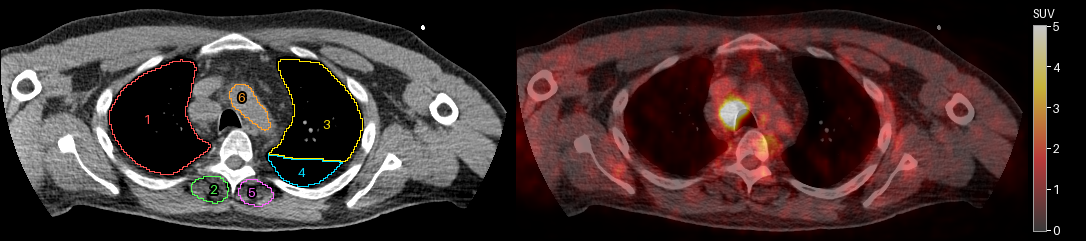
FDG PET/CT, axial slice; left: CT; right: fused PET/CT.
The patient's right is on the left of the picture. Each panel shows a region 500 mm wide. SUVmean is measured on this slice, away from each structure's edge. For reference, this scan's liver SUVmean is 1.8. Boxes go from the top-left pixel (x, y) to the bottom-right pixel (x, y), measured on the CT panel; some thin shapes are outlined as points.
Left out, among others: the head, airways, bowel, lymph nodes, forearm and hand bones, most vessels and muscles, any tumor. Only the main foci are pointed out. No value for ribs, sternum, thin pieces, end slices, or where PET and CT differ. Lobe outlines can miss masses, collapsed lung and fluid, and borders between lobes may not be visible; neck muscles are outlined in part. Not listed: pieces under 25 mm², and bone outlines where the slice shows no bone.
The slice passes through the chest.
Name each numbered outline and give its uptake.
1: right upper lobe, SUVmean about 0.4, well below the liver
2: right deep back muscles, SUVmean about 0.6
3: left upper lobe, SUVmean about 0.3, well below the liver
4: left lower lobe, SUVmean about 0.3, well below the liver
5: left deep back muscles, SUVmean about 0.7
6: aorta, SUVmean about 1.2, below the liver
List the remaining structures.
Left humerus: (430, 94) to (458, 124); SUVmean about 0.8
Right humerus: (11, 70) to (40, 100); SUVmean about 0.9
Left scapula: outline (389, 154) (399, 160) (399, 166) (393, 170) (382, 171) (371, 187) (350, 206) (349, 201) (368, 186)
Right scapula: outline (68, 135) (72, 138) (83, 165) (96, 177) (113, 185) (117, 191) (115, 193) (94, 179) (72, 153) (61, 151) (59, 141); SUVmean about 0.5
Sternum: (204, 33) to (258, 51)
Vertebra: outline (234, 130) (247, 135) (251, 157) (246, 161) (239, 154) (231, 154) (222, 163) (231, 170) (250, 167) (254, 174) (241, 178) (232, 191) (231, 182) (225, 175) (201, 172) (208, 165) (220, 163) (221, 145); SUVmean about 1.6
Right ribs: (137, 58) to (160, 72) and (97, 91) to (111, 112) and (98, 128) to (113, 158) and outline (126, 172) (133, 172) (141, 178) (153, 179) (154, 181) (180, 180) (165, 187) (151, 187) (138, 183) (129, 177)
Left ribs: (291, 47) to (316, 58) and (348, 79) to (367, 101) and (363, 124) to (374, 152) and outline (358, 165) (344, 186) (323, 197) (292, 194) (272, 180) (311, 190) (330, 184)
Focal uptake in the chest, right of the midline, next to the aorta, at (202, 94) to (232, 130): peak over SUV 5, where the scale ends.